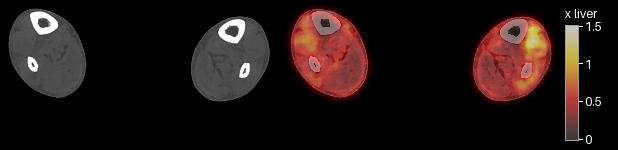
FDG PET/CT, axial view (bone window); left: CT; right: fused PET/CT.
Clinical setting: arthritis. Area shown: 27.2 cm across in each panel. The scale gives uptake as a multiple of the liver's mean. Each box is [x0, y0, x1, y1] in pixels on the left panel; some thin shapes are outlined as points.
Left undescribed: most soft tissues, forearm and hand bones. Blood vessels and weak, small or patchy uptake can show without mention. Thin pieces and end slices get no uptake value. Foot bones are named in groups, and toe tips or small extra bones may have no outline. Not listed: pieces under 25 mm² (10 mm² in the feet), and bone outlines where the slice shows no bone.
The slice passes through the lower legs.
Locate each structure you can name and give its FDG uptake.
[{"structure": "left fibula", "location": "[239, 62, 250, 78]"}, {"structure": "right fibula", "location": "[27, 56, 38, 72]"}, {"structure": "left tibia", "location": "[219, 18, 246, 44]", "uptake": "about 0.1 x liver"}, {"structure": "right tibia", "location": "[30, 10, 58, 35]", "uptake": "about 0.1 x liver"}]
A focus of increased uptake lies in the left lower leg, next to the left tibia, at [242, 25, 263, 58]; up to 1.4 x liver. There is a focus of increased uptake in the left lower leg, next to the left fibula (up to 0.9 x liver), at [244, 76, 251, 83]. A blood vessel, other physiologic uptake, inflammation or a lesion can look like this.